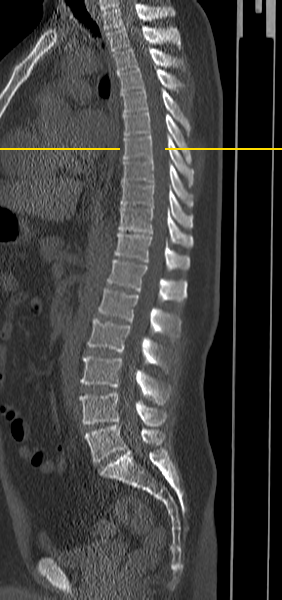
The yellow line on this side view shows where the following axial slice lies.
The slice is at T7.
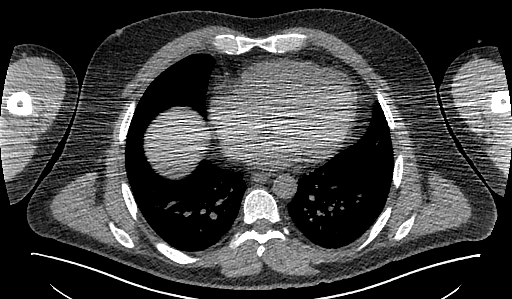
CT, axial slice, soft-tissue window.
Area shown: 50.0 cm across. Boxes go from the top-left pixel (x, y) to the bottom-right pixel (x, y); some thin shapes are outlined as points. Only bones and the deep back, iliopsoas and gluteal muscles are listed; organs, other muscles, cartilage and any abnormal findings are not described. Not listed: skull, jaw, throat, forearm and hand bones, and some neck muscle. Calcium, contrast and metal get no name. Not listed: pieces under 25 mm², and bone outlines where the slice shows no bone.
| Structure | Location |
|---|---|
| part of T6 | (258, 245) to (263, 255) |
| T7 vertebra | (244, 190) to (277, 223) and (231, 231) to (283, 247) |
| left 5th rib | (378, 94) to (393, 127) |
| left 6th rib | (394, 156) to (402, 187) |
| left 7th rib | (360, 208) to (390, 247) |
| right 5th rib | (120, 104) to (133, 139) |
| right 6th rib | (123, 184) to (136, 220) |
| right 7th rib | (158, 244) to (196, 263) |
| sternum | (238, 36) to (276, 53) |
| left humerus | (490, 90) to (510, 113) |
| right humerus | (7, 92) to (32, 115) |
| left scapula | (395, 218) to (412, 238) |
| right scapula | (111, 225) to (133, 247) |
| left deep back muscles | (266, 242) to (308, 267) |
| right deep back muscles | (218, 241) to (256, 270) |